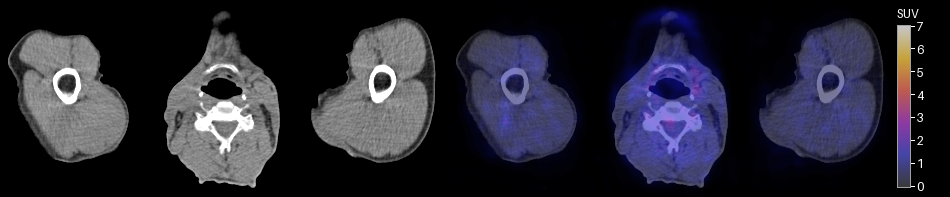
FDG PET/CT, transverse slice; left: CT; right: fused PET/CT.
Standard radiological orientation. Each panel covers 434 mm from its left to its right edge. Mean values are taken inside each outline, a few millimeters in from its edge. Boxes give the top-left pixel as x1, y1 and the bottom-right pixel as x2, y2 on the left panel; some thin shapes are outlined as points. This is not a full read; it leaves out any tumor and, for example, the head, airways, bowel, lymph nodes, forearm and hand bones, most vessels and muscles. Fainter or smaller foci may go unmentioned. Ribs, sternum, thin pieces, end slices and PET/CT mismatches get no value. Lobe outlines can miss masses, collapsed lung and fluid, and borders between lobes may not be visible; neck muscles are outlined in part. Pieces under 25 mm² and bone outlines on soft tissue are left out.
Middle of the neck.
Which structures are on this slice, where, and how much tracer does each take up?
| Structure | Location | Uptake |
|---|---|---|
| left humerus | x1=369 y1=64 x2=395 y2=102 | SUVmean about 0.6 |
| right humerus | x1=53 y1=67 x2=80 y2=103 | SUVmean about 0.7 |
| cervical vertebrae (parts of two levels) | x1=218 y1=102 x2=232 y2=106 and outline 213,107 223,114 231,113 235,107 240,108 243,118 251,114 252,127 238,130 229,141 229,150 224,147 223,152 220,139 211,130 196,129 195,126 196,113 206,116 | SUVmean about 1.6 |